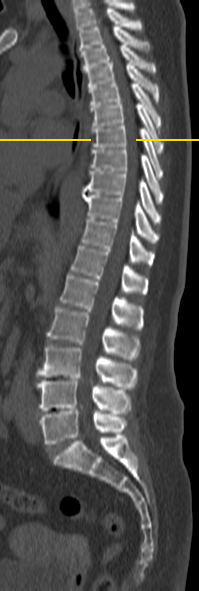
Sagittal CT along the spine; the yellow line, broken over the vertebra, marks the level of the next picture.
The line runs through the body of T7.
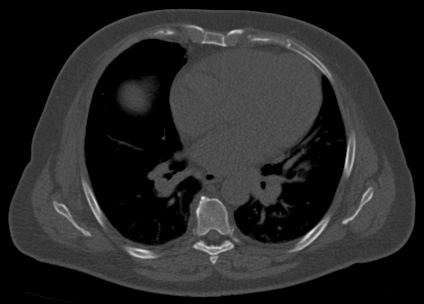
Transverse CT slice, bone window.
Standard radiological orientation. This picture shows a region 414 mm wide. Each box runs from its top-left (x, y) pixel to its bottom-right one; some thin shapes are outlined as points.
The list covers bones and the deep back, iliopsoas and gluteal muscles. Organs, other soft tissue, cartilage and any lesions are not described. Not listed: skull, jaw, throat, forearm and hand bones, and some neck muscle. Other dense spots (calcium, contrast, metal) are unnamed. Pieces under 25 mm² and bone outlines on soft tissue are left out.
The part of T6 is at (210, 256) to (216, 263). T7 at (196, 197) to (227, 235) and (193, 242) to (233, 253). The left rib 5 is at outline (287, 39) (312, 54) (326, 68) (333, 81) (306, 56) (288, 49) (285, 44). Left rib 6: (344, 134) to (355, 178). Left rib 7 at outline (328, 216) (329, 218) (321, 232) (309, 244) (301, 249) (287, 252). Left rib 8 at (229, 228) to (241, 242). Right rib 6 at outline (82, 179) (86, 182) (101, 211) (104, 227) (97, 221) (88, 203). The right rib 7 is at (127, 247) to (160, 258). The sternum is at (199, 31) to (228, 46). Left scapula: (343, 187) to (373, 223). The right scapula is at (53, 201) to (90, 235). The left paraspinal muscles are at (219, 251) to (261, 270). Right paraspinal muscles at (164, 251) to (209, 272).